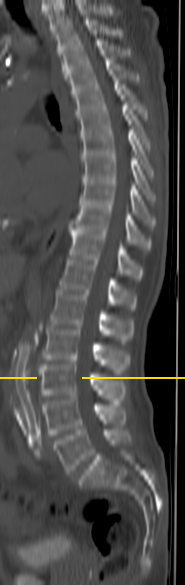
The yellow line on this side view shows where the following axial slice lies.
The line crosses the L3 vertebral body.
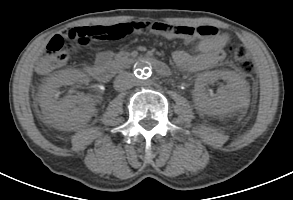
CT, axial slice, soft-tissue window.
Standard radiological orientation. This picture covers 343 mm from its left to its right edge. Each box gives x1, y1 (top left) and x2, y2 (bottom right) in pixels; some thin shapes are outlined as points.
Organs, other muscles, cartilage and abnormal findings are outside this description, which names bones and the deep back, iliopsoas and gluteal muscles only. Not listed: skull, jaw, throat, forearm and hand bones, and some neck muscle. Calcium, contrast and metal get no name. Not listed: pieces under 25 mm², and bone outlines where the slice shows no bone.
| Structure | Location |
|---|---|
| L3 vertebra | x1=112 y1=90 x2=177 y2=149 |
| left deep back muscles | x1=154 y1=136 x2=206 y2=174 |
| right deep back muscles | x1=87 y1=138 x2=143 y2=177 |
| left psoas | x1=171 y1=93 x2=191 y2=124 |
| right psoas | x1=103 y1=96 x2=122 y2=124 |